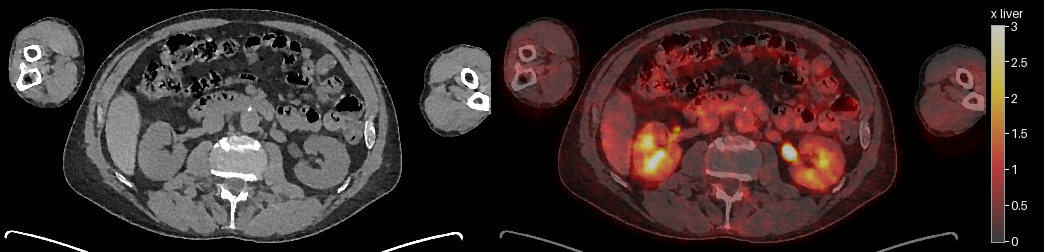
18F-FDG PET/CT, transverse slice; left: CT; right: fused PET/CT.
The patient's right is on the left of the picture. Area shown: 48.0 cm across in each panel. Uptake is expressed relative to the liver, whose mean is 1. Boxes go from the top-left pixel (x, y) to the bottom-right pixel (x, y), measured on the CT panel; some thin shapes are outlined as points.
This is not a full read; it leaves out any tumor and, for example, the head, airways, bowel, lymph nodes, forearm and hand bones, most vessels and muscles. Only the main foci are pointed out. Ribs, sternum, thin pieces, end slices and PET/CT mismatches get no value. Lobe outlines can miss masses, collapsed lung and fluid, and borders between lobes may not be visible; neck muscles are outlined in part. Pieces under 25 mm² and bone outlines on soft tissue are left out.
Abdomen.
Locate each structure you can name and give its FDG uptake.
The left kidney is at (295, 136) to (349, 188), mean uptake 1.4 times the liver's. Right kidney (138, 121) to (185, 180): mean uptake 1.9 times the liver's. Liver (105, 92) to (139, 174): here 0.7 times the whole liver's mean. The aorta is at (240, 109) to (259, 131), mean uptake 0.9 times the liver's. Inferior vena cava (203, 113) to (223, 132): mean uptake 1.1 times the liver's. The left deep back muscles are at (239, 198) to (316, 234), mean uptake 0.3 times the liver's. Right deep back muscles, (153, 193) to (227, 230), mean uptake 0.3 times the liver's. The left psoas is at (267, 144) to (284, 187), mean uptake 0.3 times the liver's. The right psoas is at (187, 142) to (209, 178), mean uptake 0.3 times the liver's. Vertebrae (parts of two levels), (215, 136) to (260, 152) and (218, 173) to (254, 180) and outline (221, 189) (227, 190) (234, 196) (240, 193) (247, 193) (245, 200) (237, 201) (234, 207) (234, 228) (229, 228) (231, 223) (231, 202) (228, 198) (221, 197), mean uptake 0.5 times the liver's. The right rib is at (116, 171) to (130, 186). The left ribs are at (365, 121) to (375, 147) and (337, 178) to (349, 190).
On PET there is increased uptake at (287, 145) to (301, 160) and (325, 153) to (332, 166), in or next to the left kidney (brightest of these: peak over 3 x liver, where the scale ends). Increased uptake in or close to the right kidney lies at (145, 135) to (157, 148) and (149, 149) to (171, 172); highest among them: peak over 3 x liver, where the scale ends.